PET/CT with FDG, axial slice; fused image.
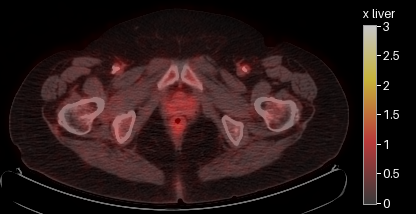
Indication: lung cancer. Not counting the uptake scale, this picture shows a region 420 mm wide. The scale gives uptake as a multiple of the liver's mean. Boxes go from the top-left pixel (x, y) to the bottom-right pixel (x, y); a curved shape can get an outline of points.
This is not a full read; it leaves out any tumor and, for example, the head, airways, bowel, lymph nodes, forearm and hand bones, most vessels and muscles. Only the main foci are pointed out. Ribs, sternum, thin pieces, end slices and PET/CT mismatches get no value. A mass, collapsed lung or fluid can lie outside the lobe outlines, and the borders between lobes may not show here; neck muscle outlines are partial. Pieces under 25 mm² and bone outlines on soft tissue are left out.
The slice passes through the pelvis.
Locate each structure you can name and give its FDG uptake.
The left gluteus maximus is at (200, 137) to (294, 180), mean uptake 0.2 times the liver's. Right gluteus maximus (62, 138) to (162, 183): mean uptake 0.3 times the liver's. Left iliopsoas at (256, 81) to (270, 94). Right iliopsoas, (84, 77) to (100, 94), mean uptake 0.3 times the liver's. Left ischium, (222, 115) to (242, 145), mean uptake 0.4 times the liver's. The left pubic bone is at (181, 63) to (202, 90), mean uptake 0.6 times the liver's. Right ischium (113, 111) to (134, 143): mean uptake 0.6 times the liver's. Right pubic bone, (157, 65) to (178, 89), mean uptake 0.6 times the liver's. Left femur, (254, 97) to (297, 131), mean uptake 0.4 times the liver's. Right femur, (59, 97) to (104, 134), mean uptake 0.4 times the liver's.